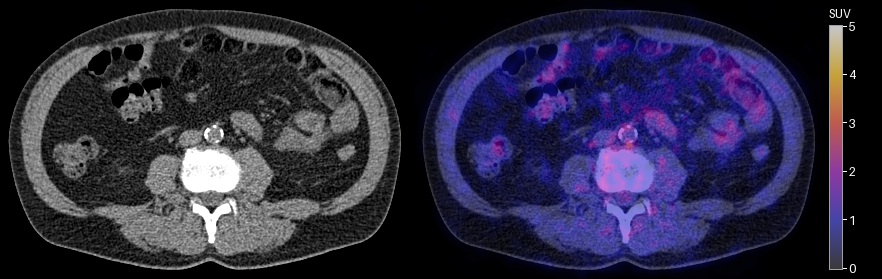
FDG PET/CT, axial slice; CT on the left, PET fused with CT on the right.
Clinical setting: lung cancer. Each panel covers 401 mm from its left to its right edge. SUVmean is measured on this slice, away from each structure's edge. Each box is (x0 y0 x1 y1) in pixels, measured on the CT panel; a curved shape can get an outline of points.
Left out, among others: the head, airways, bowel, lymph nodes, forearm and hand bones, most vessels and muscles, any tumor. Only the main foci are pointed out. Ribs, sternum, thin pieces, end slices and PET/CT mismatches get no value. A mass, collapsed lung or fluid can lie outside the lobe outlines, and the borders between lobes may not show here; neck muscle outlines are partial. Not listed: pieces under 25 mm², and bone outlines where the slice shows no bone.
Abdominal level.
The aorta is at (204 125 223 141), SUVmean 1.4. Inferior vena cava, (180 130 200 146), SUVmean 1.2. Left deep back muscles (220 208 288 252): SUVmean 1.0. Right deep back muscles, (126 210 203 250), SUVmean 0.9. Left psoas (243 148 269 197): SUVmean 1.2. Right psoas, (146 154 179 195), SUVmean 0.9. The vertebrae (parts of two levels) are at (181 151 237 190) and (229 199 236 212) and outline 195,204 206,208 210,214 224,204 228,204 231,210 221,213 214,222 216,232 211,243 206,221 200,213 193,212, SUVmean 1.3.